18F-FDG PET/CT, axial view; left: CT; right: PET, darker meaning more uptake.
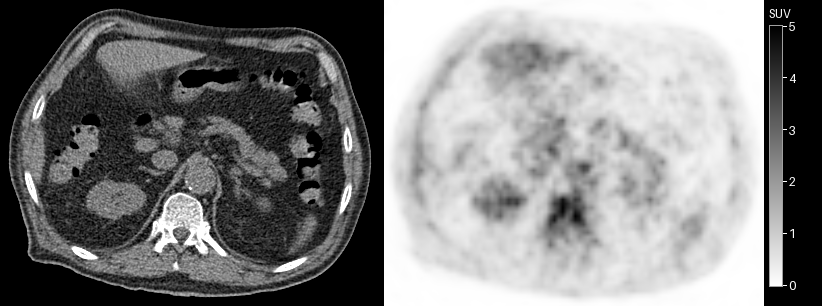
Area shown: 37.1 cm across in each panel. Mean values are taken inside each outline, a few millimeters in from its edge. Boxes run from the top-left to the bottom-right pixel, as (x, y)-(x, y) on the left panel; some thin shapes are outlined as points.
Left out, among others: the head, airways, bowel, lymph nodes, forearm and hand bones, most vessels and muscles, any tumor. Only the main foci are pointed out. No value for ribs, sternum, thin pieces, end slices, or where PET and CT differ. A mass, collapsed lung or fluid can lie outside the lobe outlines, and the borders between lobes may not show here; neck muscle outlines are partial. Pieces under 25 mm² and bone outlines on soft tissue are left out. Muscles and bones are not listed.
The slice passes through the abdomen.
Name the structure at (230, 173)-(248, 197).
Left adrenal gland.
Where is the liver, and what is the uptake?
At (96, 41)-(203, 84) and (29, 128)-(45, 181) and (166, 116)-(182, 129); SUVmean 2.2.
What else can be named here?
Inferior vena cava: (152, 150)-(177, 169); SUVmean 1.9
Aorta: (186, 164)-(215, 193); SUVmean 2.3
Right kidney: (86, 179)-(146, 218); SUVmean 2.5
Portal and splenic vein: (232, 150)-(262, 175) and (135, 138)-(157, 152)
Pancreas: outline (209, 114) (229, 119) (242, 127) (256, 145) (272, 151) (286, 171) (285, 180) (273, 180) (253, 166) (251, 160) (243, 157) (234, 138) (217, 130) (210, 132) (207, 129) (209, 122) (200, 121); SUVmean 1.7
Right adrenal gland: (141, 167)-(165, 175)
Stomach: (172, 65)-(245, 103); SUVmean 1.2
Spleen: (297, 215)-(316, 244) and (260, 199)-(266, 206)
Focal uptake in the spine, at (189, 209)-(196, 221): peak above SUV 5, the top of the scale. Focal uptake in the spine, at (168, 198)-(184, 221): peak SUV 4.9 in this picture.